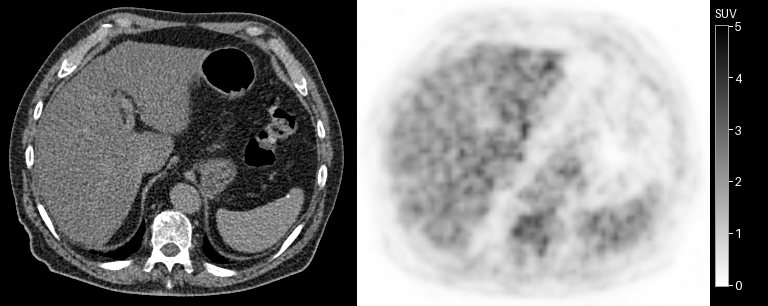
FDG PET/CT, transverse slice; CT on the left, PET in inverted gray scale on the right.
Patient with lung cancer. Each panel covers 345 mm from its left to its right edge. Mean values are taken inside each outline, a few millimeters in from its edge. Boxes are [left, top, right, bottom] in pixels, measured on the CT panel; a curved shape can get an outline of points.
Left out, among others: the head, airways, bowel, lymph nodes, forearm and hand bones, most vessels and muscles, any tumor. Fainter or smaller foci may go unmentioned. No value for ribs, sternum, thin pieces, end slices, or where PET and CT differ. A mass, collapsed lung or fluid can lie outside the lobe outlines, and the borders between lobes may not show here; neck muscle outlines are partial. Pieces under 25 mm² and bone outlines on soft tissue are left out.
Level of the lung bases and upper abdomen.
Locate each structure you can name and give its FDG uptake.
[{"structure": "liver", "location": "[35, 40, 209, 247]", "uptake": "SUVmean 2.0"}, {"structure": "left lower lobe", "location": "[204, 239, 224, 262]"}, {"structure": "right lower lobe", "location": "outline 142,225 144,228 140,244 135,250 123,258 110,256 110,253 131,242"}, {"structure": "spleen", "location": "[216, 186, 303, 252]", "uptake": "SUVmean 2.0"}, {"structure": "stomach", "location": "[188, 46, 255, 98] and [198, 159, 235, 195]", "uptake": "SUVmean 0.8"}, {"structure": "aorta", "location": "[170, 183, 200, 213]", "uptake": "SUVmean 1.8"}, {"structure": "inferior vena cava", "location": "[136, 156, 152, 171]", "uptake": "SUVmean 2.0"}, {"structure": "portal and splenic vein", "location": "[115, 94, 134, 130]"}, {"structure": "left deep back muscles", "location": "[175, 268, 221, 285]", "uptake": "SUVmean 0.8"}, {"structure": "right deep back muscles", "location": "[115, 265, 164, 282]", "uptake": "SUVmean 1.0"}, {"structure": "vertebra", "location": "[145, 211, 192, 272]", "uptake": "SUVmean 2.7"}, {"structure": "right ribs", "location": "[59, 62, 72, 76] and [35, 102, 41, 118] and [25, 145, 32, 165] and [38, 203, 57, 236] and [99, 262, 130, 268]"}, {"structure": "left ribs", "location": "[297, 79, 306, 93] and [318, 120, 323, 136] and [318, 165, 326, 184] and [275, 225, 301, 256] and [206, 265, 235, 275]"}]